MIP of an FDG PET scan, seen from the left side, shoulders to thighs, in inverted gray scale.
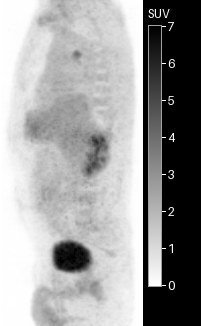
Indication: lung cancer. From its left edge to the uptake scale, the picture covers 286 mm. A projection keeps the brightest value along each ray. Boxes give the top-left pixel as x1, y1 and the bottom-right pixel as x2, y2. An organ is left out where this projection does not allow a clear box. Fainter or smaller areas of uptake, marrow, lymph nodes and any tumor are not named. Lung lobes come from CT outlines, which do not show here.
From top to bottom:
- Urinary bladder: x1=51 y1=239 x2=93 y2=273; peak above SUV 7, the top of the scale
- Kidney region: x1=77 y1=131 x2=110 y2=185; peak SUV 5.8 in this picture
Focal uptake at the level of the chest, at x1=72 y1=50 x2=81 y2=59: peak SUV 3.9 in this picture.